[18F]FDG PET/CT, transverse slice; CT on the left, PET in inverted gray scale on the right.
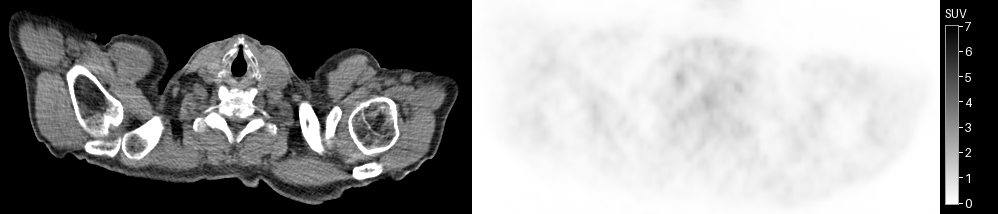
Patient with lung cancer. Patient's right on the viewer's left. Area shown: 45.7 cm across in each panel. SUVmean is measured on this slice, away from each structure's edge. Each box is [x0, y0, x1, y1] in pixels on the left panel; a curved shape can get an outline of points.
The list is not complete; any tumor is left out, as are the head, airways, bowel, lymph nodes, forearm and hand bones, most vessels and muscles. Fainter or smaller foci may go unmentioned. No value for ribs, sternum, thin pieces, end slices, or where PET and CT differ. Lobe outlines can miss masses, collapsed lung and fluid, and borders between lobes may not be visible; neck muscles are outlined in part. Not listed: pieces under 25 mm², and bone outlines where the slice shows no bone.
The slice passes through the lower neck.
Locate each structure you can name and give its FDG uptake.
Right thyroid lobe at [208, 61, 220, 82]. The left deep back muscles (part) are at [241, 134, 266, 161], SUVmean 0.6. Right deep back muscles (part) [198, 131, 226, 156]: SUVmean 0.7. Left clavicle, [300, 102, 334, 153], SUVmean 0.5. Right clavicle, [122, 117, 163, 157], SUVmean 0.5. Left humerus, [348, 97, 398, 154], SUVmean 0.3. Right humerus, [67, 65, 122, 138], SUVmean 0.4. Left scapula [322, 107, 348, 148] and [353, 163, 381, 179]: SUVmean 0.5. The right scapula is at [85, 133, 121, 156], SUVmean 0.3. Vertebrae (parts of two levels), [204, 88, 257, 116] and [261, 110, 268, 116] and outline 209,114 215,114 216,119 225,122 235,139 247,125 255,123 262,125 247,132 239,141 230,142 222,129 209,125 207,122 and [193, 117, 208, 130] and [249, 119, 263, 124] and [266, 123, 275, 133], SUVmean 1.5.